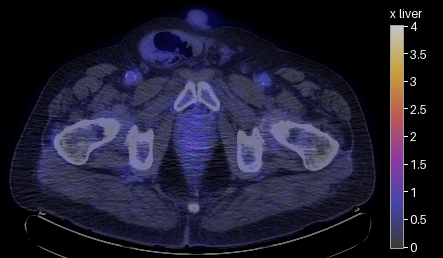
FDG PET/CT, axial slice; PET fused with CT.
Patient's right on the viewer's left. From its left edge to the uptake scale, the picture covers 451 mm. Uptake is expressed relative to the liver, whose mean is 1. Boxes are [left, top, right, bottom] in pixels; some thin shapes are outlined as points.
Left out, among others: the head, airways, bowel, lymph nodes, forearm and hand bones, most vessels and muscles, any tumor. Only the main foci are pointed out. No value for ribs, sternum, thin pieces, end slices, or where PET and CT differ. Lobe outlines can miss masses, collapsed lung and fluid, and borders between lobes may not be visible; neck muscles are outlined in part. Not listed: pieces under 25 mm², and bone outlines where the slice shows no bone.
Pelvis.
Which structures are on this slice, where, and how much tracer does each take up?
Anatomy and uptake:
Left femoral artery: [263, 76, 267, 81]
Right femoral artery: [126, 72, 134, 81]
Left gluteus maximus: [206, 166, 346, 229]; about 0.2 x liver
Right gluteus maximus: [42, 161, 173, 228]; about 0.2 x liver
Left iliopsoas muscle: [278, 91, 304, 118]; about 0.2 x liver
Right iliopsoas muscle: [93, 85, 118, 109]; about 0.3 x liver
Left ischium: [237, 131, 262, 172]; about 0.4 x liver
Left pubis: [197, 80, 219, 110]; about 0.5 x liver
Right ischium: [128, 130, 152, 169]; about 0.4 x liver
Right pubis: [174, 82, 195, 111]; about 0.5 x liver
Coccyx or lowest sacrum: [188, 204, 198, 211]
Left femur: [269, 119, 337, 170]; about 0.3 x liver
Right femur: [54, 117, 120, 164]; about 0.3 x liver